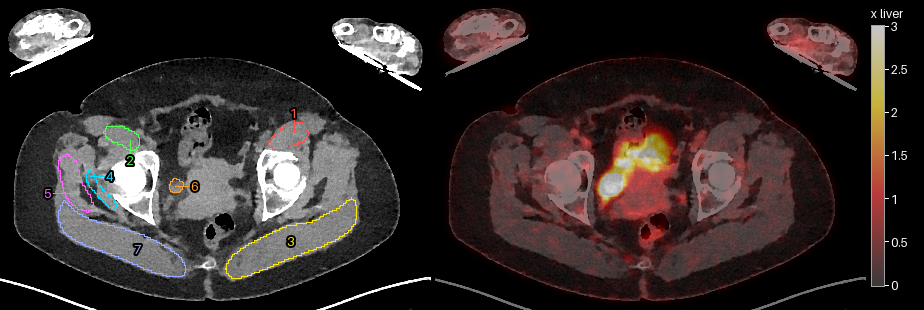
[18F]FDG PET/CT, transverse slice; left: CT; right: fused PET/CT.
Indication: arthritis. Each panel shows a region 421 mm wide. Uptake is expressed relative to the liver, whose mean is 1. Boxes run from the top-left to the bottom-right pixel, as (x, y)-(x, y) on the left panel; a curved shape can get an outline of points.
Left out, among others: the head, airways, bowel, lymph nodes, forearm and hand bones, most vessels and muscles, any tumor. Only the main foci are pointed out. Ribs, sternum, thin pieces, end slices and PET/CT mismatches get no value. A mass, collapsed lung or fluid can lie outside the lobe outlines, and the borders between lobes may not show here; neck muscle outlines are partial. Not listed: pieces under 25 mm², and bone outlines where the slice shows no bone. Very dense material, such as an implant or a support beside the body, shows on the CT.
The slice passes through the pelvis.
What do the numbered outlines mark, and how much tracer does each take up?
1: left iliopsoas, mean uptake 0.2 times the liver's
2: right iliopsoas, mean uptake 0.2 times the liver's
3: left gluteus maximus, mean uptake 0.2 times the liver's
4: right gluteus minimus
5: right gluteus medius, mean uptake 0.3 times the liver's
6: urinary bladder
7: right gluteus maximus, mean uptake 0.2 times the liver's
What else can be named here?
Left external iliac or femoral artery: (263, 130)-(271, 138)
Right external iliac or femoral artery: (135, 130)-(144, 138)
Left external iliac or femoral vein: (255, 137)-(264, 152)
Right external iliac or femoral vein: (145, 137)-(156, 147)
Left gluteus medius: (309, 150)-(351, 215); mean uptake 0.2 times the liver's
Left gluteus minimus: outline (322, 145) (327, 146) (328, 150) (324, 175) (307, 204) (299, 209) (297, 203) (311, 178) (317, 150); mean uptake 0.2 times the liver's
Left ilium and acetabulum: (257, 150)-(305, 221); mean uptake 0.3 times the liver's
Right hip bone around the acetabulum: (117, 150)-(159, 224); mean uptake 0.3 times the liver's
Coccyx or lowest sacrum: (202, 259)-(214, 269)
Left femur: (272, 161)-(301, 189); mean uptake 0.1 times the liver's
Right femur: (107, 158)-(145, 197); mean uptake 0.3 times the liver's
Increased uptake in or close to the urinary bladder lies at (163, 135)-(230, 199); peak over 3 x liver, where the scale ends. The bladder's uptake reaches beyond its CT outline.